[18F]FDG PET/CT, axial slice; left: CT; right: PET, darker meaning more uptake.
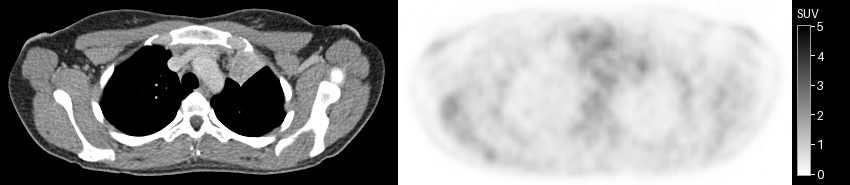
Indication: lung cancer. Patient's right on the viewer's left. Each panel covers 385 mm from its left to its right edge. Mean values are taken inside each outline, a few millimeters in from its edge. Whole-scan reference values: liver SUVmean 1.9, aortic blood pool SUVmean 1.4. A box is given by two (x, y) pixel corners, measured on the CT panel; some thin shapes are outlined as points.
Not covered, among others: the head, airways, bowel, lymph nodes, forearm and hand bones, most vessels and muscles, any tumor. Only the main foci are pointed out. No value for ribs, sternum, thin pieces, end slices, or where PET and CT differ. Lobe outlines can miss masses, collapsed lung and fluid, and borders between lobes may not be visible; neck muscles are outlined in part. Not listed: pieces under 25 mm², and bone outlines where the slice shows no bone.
Chest.
Left upper lobe (211, 68)-(283, 135): SUVmean about 0.4, well below the liver. Right upper lobe (101, 47)-(190, 135): SUVmean about 0.5, well below the liver. The aorta is at (195, 59)-(223, 90). Left deep back muscles, (200, 136)-(228, 157), SUVmean about 0.8. Right deep back muscles, (161, 136)-(191, 157), SUVmean about 0.7. Left humerus: (329, 68)-(343, 85). Left scapula, outline (327, 80) (338, 85) (340, 94) (325, 109) (328, 125) (323, 150) (309, 155) (313, 137) (310, 131) (305, 131) (277, 152) (277, 143) (307, 122) (319, 85), SUVmean about 1.1. Right scapula outline (58, 89) (69, 96) (75, 124) (84, 138) (96, 148) (112, 150) (112, 158) (88, 160) (80, 155) (81, 140) (67, 111) (54, 97): SUVmean about 1.2. Sternum: (171, 25)-(226, 44). The vertebrae (parts of two levels) are at (183, 93)-(208, 110) and outline (186, 113) (193, 113) (188, 116) (188, 123) (195, 133) (204, 123) (203, 113) (211, 125) (225, 134) (226, 140) (221, 141) (204, 130) (196, 137) (181, 132) (167, 141) (164, 138) (167, 133) (184, 120). Right ribs at (101, 65)-(113, 87) and (94, 102)-(102, 121) and outline (179, 111) (181, 113) (179, 122) (153, 140) (127, 144) (112, 135) (112, 133) (125, 134) (134, 138) (150, 136) (168, 126). Left ribs: (244, 41)-(251, 50) and (280, 77)-(291, 100) and (281, 111)-(293, 130) and outline (211, 111) (223, 126) (235, 134) (246, 138) (273, 138) (273, 140) (262, 146) (252, 146) (245, 141) (229, 137) (212, 122).